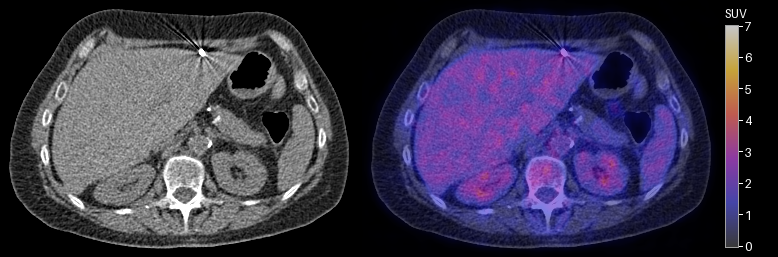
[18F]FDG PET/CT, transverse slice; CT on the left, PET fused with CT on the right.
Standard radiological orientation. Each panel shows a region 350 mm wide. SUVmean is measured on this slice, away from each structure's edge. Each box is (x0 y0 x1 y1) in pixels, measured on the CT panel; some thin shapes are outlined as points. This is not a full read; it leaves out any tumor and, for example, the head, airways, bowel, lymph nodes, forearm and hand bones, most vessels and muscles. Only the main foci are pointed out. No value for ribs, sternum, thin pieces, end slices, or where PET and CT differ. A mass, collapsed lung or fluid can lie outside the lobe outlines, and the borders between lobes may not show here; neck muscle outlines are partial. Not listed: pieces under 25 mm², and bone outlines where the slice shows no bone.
Abdomen.
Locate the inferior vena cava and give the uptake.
At (151 131 173 152); SUVmean 1.2.
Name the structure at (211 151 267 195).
Left kidney, SUVmean 2.2.
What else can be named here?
Aorta: (188 134 207 153); SUVmean 1.9
Right kidney: (94 165 155 204); SUVmean 2.5
Right ribs: (56 82 65 98) and (43 110 50 124) and (40 145 47 163) and (68 194 82 207) and (116 208 130 213)
Liver: (53 48 241 193); SUVmean 2.1
Left adrenal gland: (211 131 227 139)
Left deep back muscles: (193 204 259 233); SUVmean 1.0
Left ribs: (308 97 316 110) and (319 128 324 146) and (284 184 299 198) and (245 200 259 204)
Left psoas: (208 180 213 189)
Right psoas: (154 180 159 190)
Stomach: (227 51 275 98); SUVmean 0.5
Pancreas: (214 107 266 146); SUVmean 1.4
Right deep back muscles: (105 210 181 233); SUVmean 1.0
Vertebra: outline 180,156 198,160 202,165 204,176 199,192 205,199 215,200 207,204 200,201 199,206 191,207 186,229 178,207 156,204 168,193 163,179 165,165 173,157; SUVmean 2.4
Spleen: (277 105 313 190); SUVmean 1.9